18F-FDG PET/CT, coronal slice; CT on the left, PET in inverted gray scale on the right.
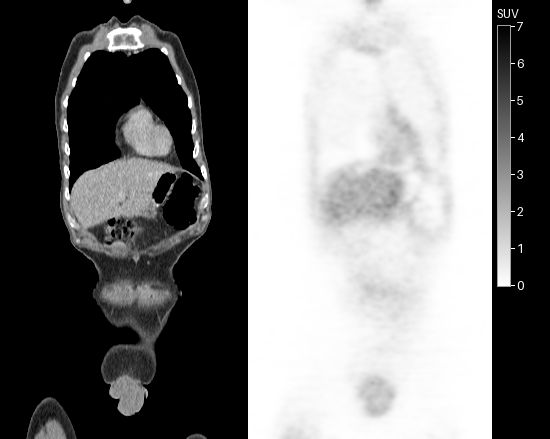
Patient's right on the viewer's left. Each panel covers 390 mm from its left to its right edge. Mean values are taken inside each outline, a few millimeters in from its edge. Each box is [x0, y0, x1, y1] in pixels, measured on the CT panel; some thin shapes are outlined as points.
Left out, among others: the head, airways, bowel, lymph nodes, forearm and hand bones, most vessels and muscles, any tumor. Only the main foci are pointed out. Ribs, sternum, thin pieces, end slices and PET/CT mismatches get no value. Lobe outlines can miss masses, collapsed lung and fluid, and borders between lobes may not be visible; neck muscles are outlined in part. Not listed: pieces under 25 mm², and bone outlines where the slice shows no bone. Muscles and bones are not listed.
The plane lies in the front part of the trunk.
Liver [70, 158, 172, 228]: mean SUV 1.9. The lower lobe of the left lung is at [180, 158, 196, 173]. Lower lobe of the right lung at [70, 173, 76, 185]. Middle lobe of the right lung [68, 111, 121, 173]: mean SUV 0.2, well below the liver. Upper lobe of the left lung, [129, 49, 192, 158] and [192, 161, 200, 173], mean SUV 0.3, well below the liver. Upper lobe of the right lung [66, 51, 139, 119]: mean SUV 0.2, well below the liver. Stomach with its contents [143, 171, 175, 217]: mean SUV 0.7, well below the liver. Heart muscle at [149, 124, 173, 155]. Left ventricle, [156, 129, 169, 151], mean SUV 1.6, below the liver. The right ventricle is at [122, 107, 156, 157], mean SUV 1.1, below the liver. Portal or splenic vein at [118, 191, 125, 200].